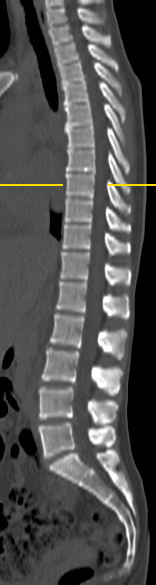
The yellow line on this side view shows where the following axial slice lies.
The slice is at T9.
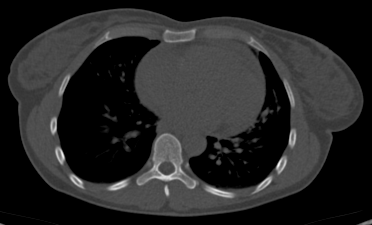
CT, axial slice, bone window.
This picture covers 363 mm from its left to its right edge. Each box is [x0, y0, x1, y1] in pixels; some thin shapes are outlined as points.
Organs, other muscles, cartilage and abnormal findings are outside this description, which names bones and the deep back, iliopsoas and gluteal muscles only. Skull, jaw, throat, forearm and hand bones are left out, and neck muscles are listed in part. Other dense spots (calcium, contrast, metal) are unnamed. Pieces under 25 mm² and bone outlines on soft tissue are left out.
Part of T8: [164, 185, 167, 195]. T9 vertebra: [136, 133, 195, 187]. The left 4th rib is at [247, 37, 268, 55]. The left 5th rib is at [284, 80, 294, 107]. The left 6th rib is at [289, 130, 296, 147]. Left 7th rib: [275, 156, 285, 173]. Left 8th rib: [250, 176, 271, 193]. Left 9th rib at [204, 185, 233, 196]. Right 4th rib: [93, 31, 111, 47]. The right 5th rib is at [58, 76, 69, 96]. Right 6th rib at [50, 117, 56, 135]. Right 7th rib at [55, 146, 65, 164]. The right 8th rib is at [70, 174, 85, 189]. The right 9th rib is at [105, 179, 128, 190]. Sternum: [163, 30, 194, 42]. The left deep back muscles are at [170, 182, 213, 206]. Right deep back muscles: [123, 180, 163, 204].